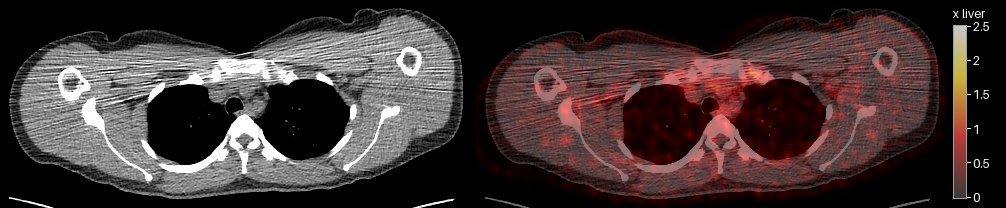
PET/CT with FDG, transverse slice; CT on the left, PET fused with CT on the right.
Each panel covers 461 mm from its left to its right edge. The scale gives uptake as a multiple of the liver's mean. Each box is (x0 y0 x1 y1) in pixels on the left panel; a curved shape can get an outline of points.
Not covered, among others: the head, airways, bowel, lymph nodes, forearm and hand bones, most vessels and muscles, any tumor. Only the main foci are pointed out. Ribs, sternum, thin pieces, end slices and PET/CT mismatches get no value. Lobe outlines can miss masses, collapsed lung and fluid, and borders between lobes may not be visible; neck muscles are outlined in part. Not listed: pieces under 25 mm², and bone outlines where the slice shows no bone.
Thoracic level.
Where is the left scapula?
Outline 395,104 398,106 397,113 381,124 373,144 348,169 344,169 344,166 356,159 373,140 383,110 387,106.
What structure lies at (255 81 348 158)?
Left upper lobe, mean uptake 0.2 times the liver's.
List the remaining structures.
Right deep back muscles: (214 153 239 175); mean uptake 0.4 times the liver's
Left humerus: (396 47 421 76); mean uptake 0.3 times the liver's
Right scapula: outline 91,98 95,99 96,111 103,120 110,144 126,160 146,171 150,179 147,180 141,171 120,158 110,148 103,134 86,122 81,110; mean uptake 0.7 times the liver's
Right upper lobe: (148 86 234 163); mean uptake 0.2 times the liver's
Left ribs: (280 71 296 83) and (317 74 332 84) and (350 105 355 118) and (259 132 287 160) and (331 133 350 155)
Right humerus: (58 67 90 103); mean uptake 0.3 times the liver's
Sternum: (218 59 264 74)
Right clavicle: (207 68 221 81)
Left clavicle: (261 70 272 78)
Right ribs: (179 74 203 84) and (148 84 164 99) and outline 228,133 229,138 217,158 198,170 177,172 160,166 197,164 208,157 and (142 140 155 156)
Left deep back muscles: (248 154 273 175); mean uptake 0.3 times the liver's
Vertebrae (parts of two levels): (230 114 258 133) and (230 134 239 146) and (248 134 259 147) and (262 148 272 158) and (219 150 227 160) and (239 151 247 172)